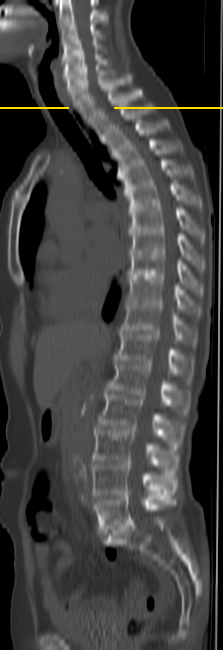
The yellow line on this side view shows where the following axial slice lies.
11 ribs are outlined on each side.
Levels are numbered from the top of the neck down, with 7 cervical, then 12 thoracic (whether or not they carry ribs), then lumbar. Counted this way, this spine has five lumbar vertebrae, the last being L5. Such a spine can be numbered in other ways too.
Level: T1.
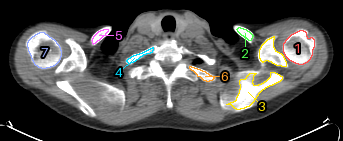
Transverse CT slice, soft-tissue window.
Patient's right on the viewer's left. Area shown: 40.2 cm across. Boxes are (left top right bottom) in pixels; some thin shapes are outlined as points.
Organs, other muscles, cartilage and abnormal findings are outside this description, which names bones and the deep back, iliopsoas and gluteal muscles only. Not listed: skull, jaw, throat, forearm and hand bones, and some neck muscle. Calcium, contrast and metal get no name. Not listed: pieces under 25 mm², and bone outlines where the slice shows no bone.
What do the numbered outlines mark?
1: left humerus
2: left clavicle
3: left scapula
4: right 1st rib
5: right clavicle
6: left 2nd rib
7: right humerus
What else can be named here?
T1 vertebra: (155 44 181 61) and (156 70 173 86)
Part of T2: (174 66 196 81) and (138 63 160 79) and (167 87 171 107)
Left 1st rib: (199 55 214 64) and (184 49 190 53)
Right 2nd rib: (131 67 141 76)
Right scapula: (56 40 85 72) and outline 60,81 67,81 75,93 92,110 92,113 85,112 71,94 61,89 57,85 57,82
Left deep back muscles: (173 80 196 106)
Right deep back muscles: (141 78 162 103)